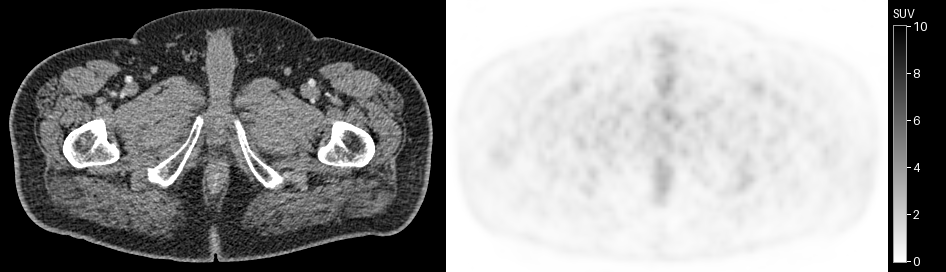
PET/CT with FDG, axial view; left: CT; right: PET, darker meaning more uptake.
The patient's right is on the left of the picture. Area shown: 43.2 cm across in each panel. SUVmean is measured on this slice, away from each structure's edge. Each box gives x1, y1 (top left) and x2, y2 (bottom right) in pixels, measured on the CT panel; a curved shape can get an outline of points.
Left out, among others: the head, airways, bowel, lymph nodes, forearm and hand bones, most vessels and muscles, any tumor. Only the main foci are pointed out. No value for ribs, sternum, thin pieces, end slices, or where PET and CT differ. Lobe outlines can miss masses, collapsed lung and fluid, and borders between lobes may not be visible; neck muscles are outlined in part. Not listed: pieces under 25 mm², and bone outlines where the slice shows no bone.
The slice passes through the pelvis.
Left gluteus maximus, x1=248 y1=181 x2=387 y2=230, mean SUV 0.6. Right gluteus maximus, x1=52 y1=178 x2=179 y2=232, mean SUV 0.6. Left iliopsoas muscle: x1=326 y1=108 x2=339 y2=121. The right iliopsoas muscle is at x1=100 y1=107 x2=110 y2=120. Left ischiopubic ramus and ischium, outline 235,121 245,132 251,151 283,178 280,185 267,188 253,174 239,145, mean SUV 0.8. The right ischiopubic ramus and ischium are at outline 196,118 202,120 202,126 177,177 166,186 150,182 149,170 184,145, mean SUV 0.8. Left femur, x1=319 y1=121 x2=374 y2=166, mean SUV 0.7. Right femur, x1=63 y1=119 x2=118 y2=167, mean SUV 0.8.